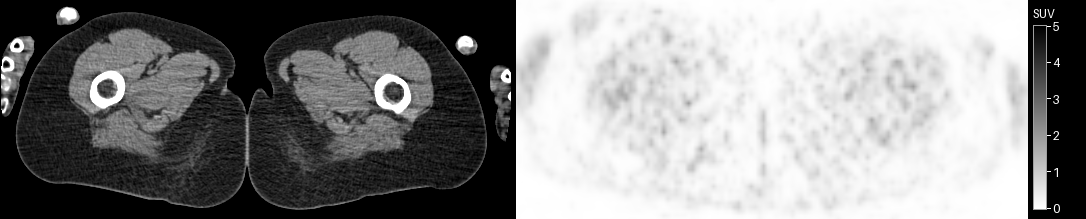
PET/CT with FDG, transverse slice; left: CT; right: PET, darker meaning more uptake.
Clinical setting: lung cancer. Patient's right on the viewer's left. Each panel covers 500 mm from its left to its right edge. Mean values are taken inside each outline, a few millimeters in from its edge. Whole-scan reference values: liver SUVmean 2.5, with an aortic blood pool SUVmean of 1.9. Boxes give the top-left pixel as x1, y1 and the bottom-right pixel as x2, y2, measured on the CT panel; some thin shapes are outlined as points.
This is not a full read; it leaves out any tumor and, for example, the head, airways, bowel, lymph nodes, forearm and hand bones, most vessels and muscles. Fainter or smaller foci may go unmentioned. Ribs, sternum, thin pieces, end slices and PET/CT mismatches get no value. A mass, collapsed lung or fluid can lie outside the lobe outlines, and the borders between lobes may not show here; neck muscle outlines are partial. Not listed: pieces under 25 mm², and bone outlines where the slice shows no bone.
Level of the upper thighs, below the pelvic bones.
| Structure | Location | Uptake |
|---|---|---|
| left gluteus maximus | x1=335 y1=118 x2=402 y2=154 | SUVmean 0.6 |
| right gluteus maximus | x1=97 y1=113 x2=157 y2=149 | SUVmean 0.5 |
| left femur | x1=375 y1=74 x2=410 y2=113 | SUVmean 0.8 |
| right femur | x1=90 y1=70 x2=124 y2=108 | SUVmean 1.1 |